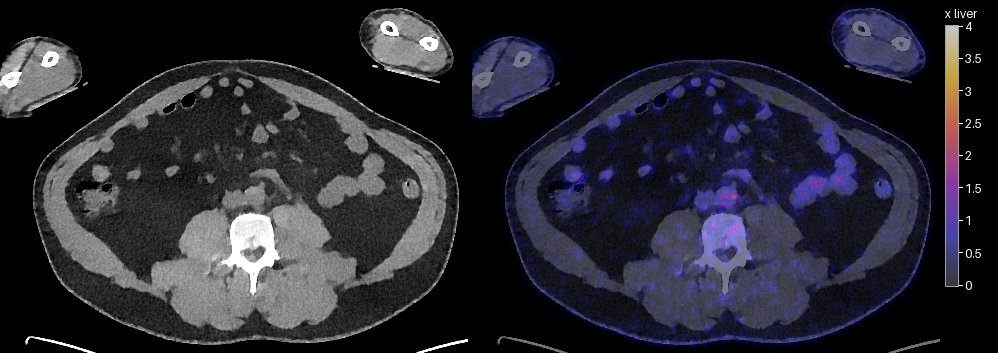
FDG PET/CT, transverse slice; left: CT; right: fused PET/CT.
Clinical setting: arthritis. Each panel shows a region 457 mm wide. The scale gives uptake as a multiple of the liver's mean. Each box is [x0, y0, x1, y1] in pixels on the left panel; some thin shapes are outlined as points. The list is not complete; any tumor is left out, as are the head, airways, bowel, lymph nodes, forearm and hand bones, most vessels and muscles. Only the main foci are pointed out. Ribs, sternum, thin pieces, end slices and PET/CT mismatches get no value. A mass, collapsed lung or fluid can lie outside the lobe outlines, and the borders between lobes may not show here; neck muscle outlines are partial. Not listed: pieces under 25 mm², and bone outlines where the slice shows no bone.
The slice passes through the abdomen.
Structures:
- Aorta: [244, 186, 264, 205]; mean uptake 1.1 times the liver's
- Inferior vena cava: [222, 191, 243, 208]; mean uptake 0.6 times the liver's
- Left deep back muscles: [260, 263, 331, 325]; mean uptake 0.2 times the liver's
- Right deep back muscles: [177, 272, 248, 326]; mean uptake 0.2 times the liver's
- Left psoas: [272, 207, 325, 249]; mean uptake 0.2 times the liver's
- Right psoas: [181, 210, 228, 259]; mean uptake 0.2 times the liver's
- Vertebra: [229, 214, 275, 294]; mean uptake 0.8 times the liver's